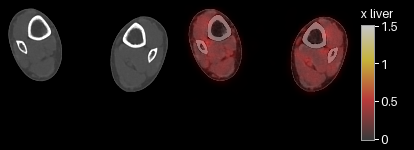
FDG PET/CT, axial slice (bone window); CT on the left, PET fused with CT on the right.
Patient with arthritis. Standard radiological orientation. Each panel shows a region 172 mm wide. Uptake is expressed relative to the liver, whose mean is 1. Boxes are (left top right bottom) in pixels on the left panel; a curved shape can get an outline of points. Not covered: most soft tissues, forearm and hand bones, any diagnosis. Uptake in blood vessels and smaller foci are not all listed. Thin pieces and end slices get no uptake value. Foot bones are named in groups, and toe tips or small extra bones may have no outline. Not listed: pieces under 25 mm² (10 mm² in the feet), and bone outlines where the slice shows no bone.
The slice passes through the lower legs.
The left fibula is at (148 47 158 61). Right fibula: (16 39 27 54). Left tibia, (122 21 146 47), about 0.1 x liver. Right tibia, (27 13 50 40), about 0.1 x liver.